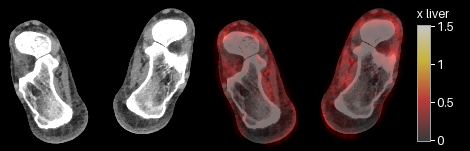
18F-FDG PET/CT, axial slice; left: CT; right: fused PET/CT.
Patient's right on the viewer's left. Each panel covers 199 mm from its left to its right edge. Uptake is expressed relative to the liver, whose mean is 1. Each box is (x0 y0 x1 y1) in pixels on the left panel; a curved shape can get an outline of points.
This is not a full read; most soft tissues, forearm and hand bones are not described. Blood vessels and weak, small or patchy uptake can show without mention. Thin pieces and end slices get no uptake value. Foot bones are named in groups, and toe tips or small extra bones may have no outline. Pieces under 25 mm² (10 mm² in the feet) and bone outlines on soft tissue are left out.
Ankle or foot level.
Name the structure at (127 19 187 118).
Left tarsal bones, mean uptake 0.1 times the liver's.
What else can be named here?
Right tarsal bones: (16 32 71 128); mean uptake 0.1 times the liver's